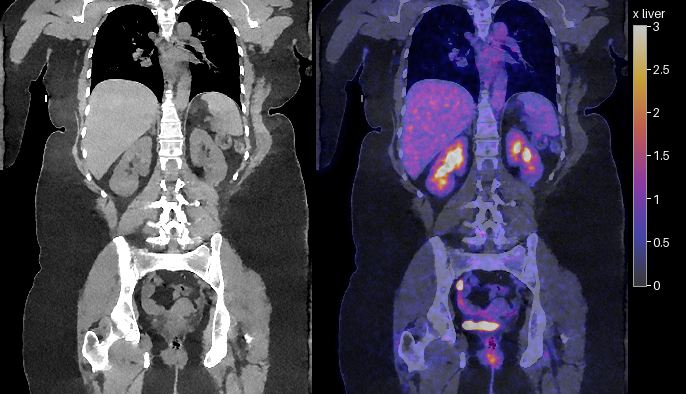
[18F]FDG PET/CT, coronal reformat; CT on the left, PET fused with CT on the right.
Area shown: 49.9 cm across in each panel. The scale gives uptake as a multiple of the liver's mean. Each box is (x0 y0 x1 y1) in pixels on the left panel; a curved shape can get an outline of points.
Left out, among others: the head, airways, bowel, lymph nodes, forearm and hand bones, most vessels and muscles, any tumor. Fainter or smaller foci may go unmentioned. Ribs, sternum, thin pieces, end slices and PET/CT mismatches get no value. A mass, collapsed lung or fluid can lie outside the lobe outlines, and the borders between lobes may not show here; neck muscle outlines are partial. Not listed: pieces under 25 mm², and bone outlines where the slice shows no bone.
The plane lies in the middle of the trunk.
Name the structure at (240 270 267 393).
Left gluteus maximus, mean uptake 0.2 times the liver's.
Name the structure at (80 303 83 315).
Right gluteus maximus.
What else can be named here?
Right inferior pubic (ischiopubic) ramus: (144 353 148 367)
Right gluteus medius: (82 241 116 333); mean uptake 0.2 times the liver's
Left ribs: (204 0 213 2) and (175 6 181 12) and (223 9 229 15) and (233 26 238 35) and (237 46 242 55) and (239 66 243 74) and (240 84 243 93) and (242 104 243 112) and (246 126 248 134) and (244 151 248 159) and (232 173 236 179)
Right ribs: (106 6 114 13) and (152 9 156 14) and (94 28 97 33) and (88 49 92 57) and (87 69 90 78) and (86 88 89 97) and (85 105 88 115) and (82 128 85 137) and (82 150 85 157) and (86 174 90 179) and (101 190 106 197)
Left kidney: (189 128 226 184); mean uptake 1.4 times the liver's
Right lower lobe: (91 54 163 100); mean uptake 0.3 times the liver's
Vertebrae (parts of 12 levels): (149 0 157 2) and (158 6 174 20) and (161 21 173 32) and (163 100 171 105) and (161 106 178 120) and (159 121 181 135) and (159 139 181 154) and (160 156 181 169) and (175 178 183 188) and (161 179 164 188) and outline 179,194 185,200 198,201 197,204 183,202 180,204 181,215 179,219 172,207 167,211 166,219 163,207 149,205 152,201 159,200 161,196 164,196 166,201 171,203 176,201 178,204 and outline 182,210 189,223 184,222 181,230 173,224 168,230 162,225 154,227 147,224 149,220 157,223 161,213 165,223 172,220 179,223 182,220 and (147 228 168 244) and (178 228 200 243); mean uptake 0.6 times the liver's
Right gluteus minimus: outline 116,285 118,285 118,297 109,313 107,322 101,328 94,329 103,317
Right ilium and acetabulum: (110 235 139 340); mean uptake 0.4 times the liver's
Left gluteus medius: (220 240 246 307); mean uptake 0.2 times the liver's
Left upper lobe: (179 0 237 55); mean uptake 0.2 times the liver's
Pulmonary artery: (190 38 201 49)
Right upper lobe: (91 4 158 57); mean uptake 0.2 times the liver's
Right psoas: (146 163 158 198)
Aorta: (175 73 190 109) and (177 21 191 38); mean uptake 0.9 times the liver's
Left lower lobe: (190 49 240 105); mean uptake 0.3 times the liver's
Right femur: (82 318 128 372); mean uptake 0.3 times the liver's
Right kidney: (109 136 151 195); mean uptake 2.1 times the liver's
Left deep back muscles: (190 204 213 235); mean uptake 0.1 times the liver's
Spleen: (201 91 242 134); mean uptake 0.8 times the liver's
Left femur: (245 334 251 344)
Left scapula: (241 0 256 27)
Right adrenal gland: (147 119 154 134)
Portal and splenic vein: (206 116 209 119)
Right scapula: outline 82,0 90,0 84,6 82,20 74,19 73,15 78,15 81,12 83,4
Sacrum: (138 244 210 280) and (135 258 142 263) and (140 250 142 253); mean uptake 0.6 times the liver's
Right middle lobe: (91 51 132 60)
Liver: (84 78 158 179); mean uptake on this slice 1.0 times the whole liver's mean
Left ilium, acetabulum and ischium: (203 233 230 367); mean uptake 0.4 times the liver's
On PET there is increased uptake at (196 141 204 154) and (206 148 214 162), in or next to the left kidney (brightest of these: peak over 3 x liver, where the scale ends). On PET there is increased uptake at (117 145 146 188), in or next to the right kidney (peak over 3 x liver, where the scale ends).
Further areas of uptake in the abdomen or pelvis: (146 320 182 329), (140 280 146 289) and (174 358 177 362); brightest of these: peak over 3 x liver, where the scale ends.